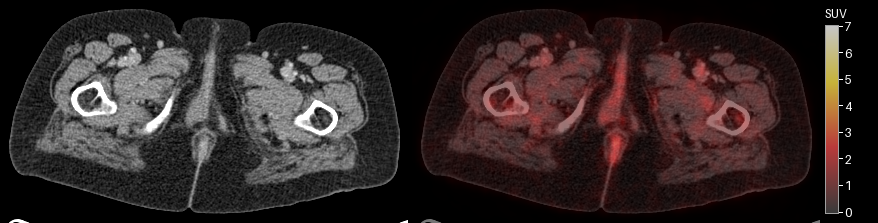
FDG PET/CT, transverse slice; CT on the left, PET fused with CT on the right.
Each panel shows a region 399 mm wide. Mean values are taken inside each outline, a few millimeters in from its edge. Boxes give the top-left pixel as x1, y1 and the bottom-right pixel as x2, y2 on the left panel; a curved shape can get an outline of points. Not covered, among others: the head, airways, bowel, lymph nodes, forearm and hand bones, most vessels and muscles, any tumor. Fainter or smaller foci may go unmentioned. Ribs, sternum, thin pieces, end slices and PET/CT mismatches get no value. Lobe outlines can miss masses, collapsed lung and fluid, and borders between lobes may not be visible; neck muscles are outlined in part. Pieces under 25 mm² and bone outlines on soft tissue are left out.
The slice passes through the pelvis.
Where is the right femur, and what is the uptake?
At x1=71 y1=81 x2=116 y2=116; SUVmean 1.1.
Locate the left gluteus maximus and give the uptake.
At x1=250 y1=146 x2=350 y2=183; SUVmean 0.6.
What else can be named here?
Left femur: x1=294 y1=100 x2=337 y2=135; SUVmean 1.1
Right inferior pubic (ischiopubic) ramus and ischium: x1=143 y1=96 x2=173 y2=132
Right gluteus maximus: x1=51 y1=124 x2=141 y2=169; SUVmean 0.6